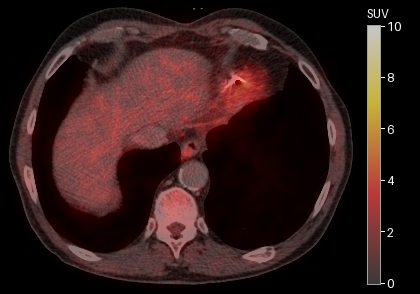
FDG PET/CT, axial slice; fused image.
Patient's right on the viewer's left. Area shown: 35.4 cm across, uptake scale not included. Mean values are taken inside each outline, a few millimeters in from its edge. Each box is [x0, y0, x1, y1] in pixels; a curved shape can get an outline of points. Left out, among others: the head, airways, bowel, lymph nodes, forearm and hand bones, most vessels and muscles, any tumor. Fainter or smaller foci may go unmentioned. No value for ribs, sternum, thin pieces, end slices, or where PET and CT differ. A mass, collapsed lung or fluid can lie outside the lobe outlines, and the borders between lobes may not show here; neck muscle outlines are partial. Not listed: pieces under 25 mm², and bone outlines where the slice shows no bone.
Level of the lung bases and upper abdomen.
Outlined structures:
Liver: [52, 48, 210, 212]; mean SUV 1.9
Lower lobe of the left lung: [203, 88, 329, 248]; mean SUV 0.3, well below the liver
Lower lobe of the right lung: outline 77,77 75,93 65,106 48,143 51,185 71,211 94,220 116,216 126,207 120,168 129,152 155,151 173,143 179,149 178,164 159,180 153,191 147,221 141,232 127,244 105,252 83,247 52,227 43,212 34,178 32,134 43,91 48,86; mean SUV 0.4, well below the liver
Middle lobe of the right lung: [46, 57, 81, 87]
Upper lobe of the left lung: [285, 66, 312, 88]
Aorta: [179, 160, 208, 188]; mean SUV 0.9, below the liver
IVC: [129, 125, 165, 148]; mean SUV 1.5, below the liver
Left paraspinal muscles: [182, 243, 238, 272]; mean SUV 0.9
Right paraspinal muscles: [116, 243, 170, 270]; mean SUV 0.8
Vertebrae (parts of two levels): [154, 188, 196, 235] and [159, 234, 193, 258]; mean SUV 2.6
Right ribs: [46, 46, 72, 78] and [28, 109, 35, 131] and [25, 166, 36, 201] and [145, 218, 155, 237] and [68, 245, 98, 259]
Left ribs: [297, 60, 318, 87] and [328, 119, 335, 144] and [314, 182, 330, 215] and [197, 218, 207, 233] and [243, 246, 275, 261]